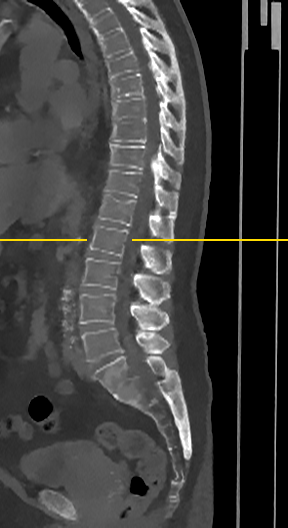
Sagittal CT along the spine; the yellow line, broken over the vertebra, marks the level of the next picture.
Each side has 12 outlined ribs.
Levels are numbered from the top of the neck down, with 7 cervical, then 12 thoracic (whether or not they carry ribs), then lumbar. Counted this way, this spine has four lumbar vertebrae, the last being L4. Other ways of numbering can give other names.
The slice is at L1.
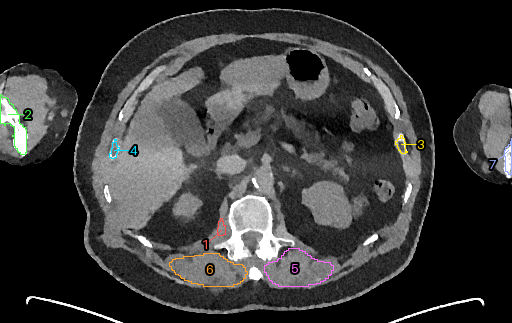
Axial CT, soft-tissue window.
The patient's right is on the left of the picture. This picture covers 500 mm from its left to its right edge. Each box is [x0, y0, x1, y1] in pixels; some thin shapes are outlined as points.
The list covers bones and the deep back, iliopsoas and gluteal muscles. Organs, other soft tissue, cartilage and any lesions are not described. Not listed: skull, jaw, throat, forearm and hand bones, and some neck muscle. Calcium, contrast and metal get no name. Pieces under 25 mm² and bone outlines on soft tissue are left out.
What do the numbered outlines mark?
1: right psoas
2: right humerus
3: left rib
4: right rib
5: left deep back muscles
6: right deep back muscles
7: left humerus
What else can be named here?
Part of T12: [258, 249, 268, 258] and [250, 269, 260, 278] and [239, 250, 248, 257]
L1 vertebra: [215, 195, 294, 258]
Right ribs: [104, 187, 110, 203] and [138, 236, 151, 247]
Left ribs: [405, 185, 410, 203] and [363, 235, 376, 244]